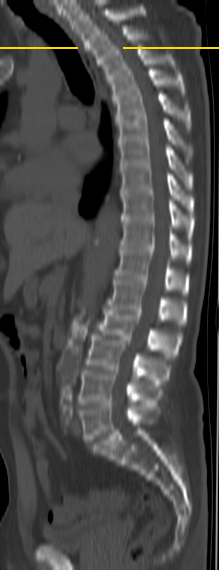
Sagittal CT along the spine; the yellow line, broken over the vertebra, marks the level of the next picture.
The line crosses the T3 vertebral body.
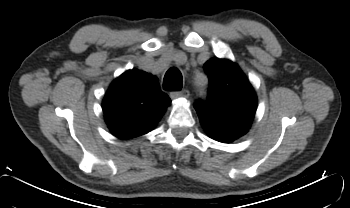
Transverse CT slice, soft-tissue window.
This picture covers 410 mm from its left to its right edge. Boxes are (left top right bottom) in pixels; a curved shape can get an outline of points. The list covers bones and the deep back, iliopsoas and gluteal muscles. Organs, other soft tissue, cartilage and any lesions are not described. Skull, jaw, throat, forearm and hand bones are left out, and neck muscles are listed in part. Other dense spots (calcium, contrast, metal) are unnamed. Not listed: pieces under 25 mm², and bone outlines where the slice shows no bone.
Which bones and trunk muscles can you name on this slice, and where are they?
Labeled structures:
- T3 vertebra: (168 101 193 126)
- Part of T4: outline 168,129 176,143 182,144 191,133 196,140 203,143 205,149 201,150 191,143 174,147 164,141 151,142 153,138 165,133
- Left 1st rib: (212 43 233 60)
- Left 2nd rib: (249 73 259 88)
- Left 3rd rib: (256 103 263 120)
- Left 4th rib: outline 195,129 221,144 236,145 245,141 249,142 243,149 230,152 208,145 196,135
- Right 1st rib: (114 62 132 76)
- Right 2nd rib: (95 89 103 99)
- Right 3rd rib: (94 104 101 116)
- Right 4th rib: (99 128 114 143) and (148 126 164 137)
- Left clavicle: (186 33 203 47)
- Right clavicle: (141 39 161 51)
- Left scapula: outline 283,117 294,117 295,120 285,128 279,144 258,166 257,172 251,176 244,172 236,172 232,176 230,171 234,165 240,164 240,168 248,168 275,145 281,134
- Right scapula: outline 58,107 72,111 77,139 89,152 99,153 104,158 111,157 114,170 108,170 108,165 100,162 94,162 89,171 81,168 83,150 73,138 67,120 56,113
- Left deep back muscles: (179 146 205 165)
- Right deep back muscles: (142 144 172 167)